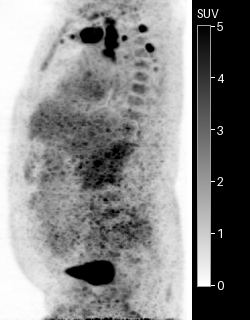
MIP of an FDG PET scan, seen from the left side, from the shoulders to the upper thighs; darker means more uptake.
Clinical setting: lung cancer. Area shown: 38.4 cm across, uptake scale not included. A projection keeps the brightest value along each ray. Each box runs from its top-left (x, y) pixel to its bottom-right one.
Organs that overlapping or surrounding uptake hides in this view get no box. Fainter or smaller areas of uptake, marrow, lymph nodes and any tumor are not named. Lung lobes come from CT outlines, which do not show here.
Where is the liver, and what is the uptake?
At (21, 101) to (138, 171); projected value about SUV 2.9.
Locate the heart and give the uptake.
At (53, 62) to (117, 114); peak SUV 4.0 in this picture.
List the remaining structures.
Kidney region: (73, 137) to (134, 198); peak above SUV 5, the top of the scale
Urinary bladder: (61, 257) to (118, 290); peak above SUV 5, the top of the scale
An area of increased uptake lies at the level of the chest, covering (100, 16) to (119, 63); peak above SUV 5, the top of the scale. Increased uptake at the level of the chest covers (68, 26) to (104, 45) (peak above SUV 5, the top of the scale). Focal uptake at the level of the chest, at (144, 43) to (152, 51): peak above SUV 5, the top of the scale. Focal uptake at the level of the chest, at (137, 23) to (147, 33): peak above SUV 5, the top of the scale. Focal uptake at the level of the chest, at (120, 35) to (127, 42): peak above SUV 5, the top of the scale. There is a focus of increased uptake at the level of the chest (peak SUV 4.5 in this picture), at (87, 11) to (100, 20).